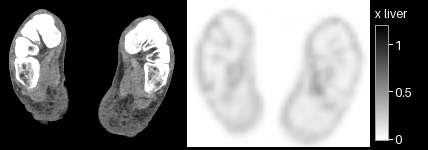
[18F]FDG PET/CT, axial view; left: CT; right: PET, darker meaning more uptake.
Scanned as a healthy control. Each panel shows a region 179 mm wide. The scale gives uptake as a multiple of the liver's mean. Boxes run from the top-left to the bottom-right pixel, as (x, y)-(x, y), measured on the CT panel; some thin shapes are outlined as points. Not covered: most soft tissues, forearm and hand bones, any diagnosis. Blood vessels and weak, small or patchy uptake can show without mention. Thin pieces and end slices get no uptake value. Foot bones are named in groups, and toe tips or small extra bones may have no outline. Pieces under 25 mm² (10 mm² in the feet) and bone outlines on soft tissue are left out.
The slice passes through the ankles or feet.
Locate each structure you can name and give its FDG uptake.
| Structure | Location | Uptake |
|---|---|---|
| right metatarsal bones | (26, 21)-(31, 27) and (46, 15)-(52, 19) | - |
| left tarsal bones | (125, 19)-(169, 91) | mean uptake 0.1 times the liver's |
| right tarsal bones | (14, 14)-(60, 85) | mean uptake 0.1 times the liver's |